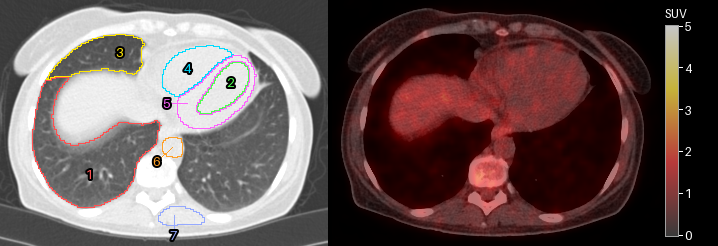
[18F]FDG PET/CT, axial slice (lung window); left: CT; right: fused PET/CT.
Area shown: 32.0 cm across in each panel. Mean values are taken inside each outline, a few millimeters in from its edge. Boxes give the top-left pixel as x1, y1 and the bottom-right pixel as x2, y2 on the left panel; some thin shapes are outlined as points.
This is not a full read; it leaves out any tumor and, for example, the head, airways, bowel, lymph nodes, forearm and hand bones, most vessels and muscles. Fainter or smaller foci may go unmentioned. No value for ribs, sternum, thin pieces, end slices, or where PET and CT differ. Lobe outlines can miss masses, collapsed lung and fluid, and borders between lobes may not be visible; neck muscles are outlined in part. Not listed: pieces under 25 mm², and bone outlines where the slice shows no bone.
Level of the lung bases and upper abdomen.
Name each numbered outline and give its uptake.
1: lower lobe of the right lung, mean SUV 0.5, well below the liver
2: left ventricle, mean SUV 1.1, below the liver
3: middle lobe of the right lung, mean SUV 0.4, well below the liver
4: right ventricle, mean SUV 1.1, below the liver
5: heart muscle, mean SUV 1.0, below the liver
6: aorta, mean SUV 1.1, below the liver
7: left paraspinal muscles, mean SUV 0.6
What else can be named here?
Liver: x1=57 y1=74 x2=137 y2=134
Lower lobe of the left lung: x1=177 y1=83 x2=288 y2=211; mean SUV 0.5, well below the liver
Upper lobe of the left lung: x1=249 y1=52 x2=279 y2=85
IVC: x1=125 y1=100 x2=157 y2=122; mean SUV 1.3, similar to the liver
Right paraspinal muscles: x1=108 y1=205 x2=150 y2=224; mean SUV 0.7
Vertebrae (parts of two levels): x1=137 y1=162 x2=171 y2=185 and x1=163 y1=191 x2=173 y2=198 and x1=137 y1=192 x2=147 y2=198 and x1=137 y1=197 x2=173 y2=214
Right ribs: x1=40 y1=63 x2=53 y2=84 and x1=29 y1=106 x2=34 y2=128 and x1=32 y1=160 x2=45 y2=187 and x1=78 y1=209 x2=102 y2=216
Left ribs: x1=274 y1=66 x2=288 y2=91 and x1=289 y1=117 x2=294 y2=141 and x1=271 y1=163 x2=285 y2=191 and x1=208 y1=214 x2=230 y2=221